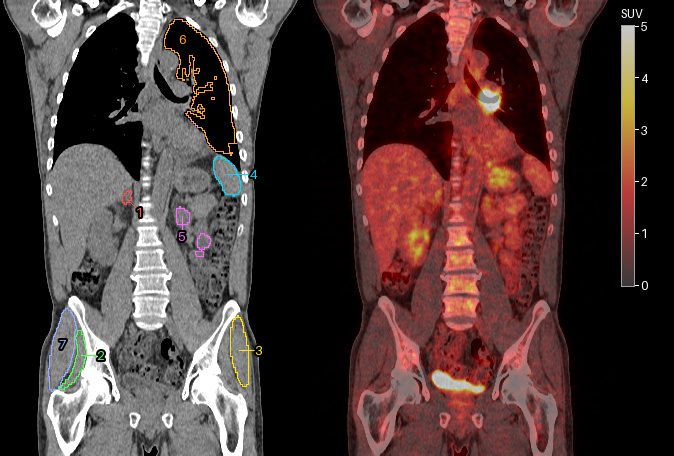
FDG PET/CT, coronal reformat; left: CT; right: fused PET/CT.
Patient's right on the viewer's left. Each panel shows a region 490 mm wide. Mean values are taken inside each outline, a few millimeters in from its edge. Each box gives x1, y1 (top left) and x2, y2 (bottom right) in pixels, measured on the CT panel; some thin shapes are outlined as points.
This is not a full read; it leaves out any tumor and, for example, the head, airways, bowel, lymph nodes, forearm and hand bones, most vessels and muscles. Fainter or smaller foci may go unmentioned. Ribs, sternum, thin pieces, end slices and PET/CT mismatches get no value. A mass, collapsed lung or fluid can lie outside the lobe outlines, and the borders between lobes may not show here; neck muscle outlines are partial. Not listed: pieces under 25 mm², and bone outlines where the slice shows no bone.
The plane lies in the middle of the trunk.
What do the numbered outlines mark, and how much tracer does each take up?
1: right adrenal
2: right gluteus minimus, mean SUV 0.7
3: left gluteus medius, mean SUV 0.6
4: spleen, mean SUV 1.8
5: left kidney
6: upper lobe of the left lung, mean SUV 0.4
7: right gluteus medius, mean SUV 0.6
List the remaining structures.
Left adrenal: x1=173 y1=195 x2=181 y2=202
Bladder: x1=123 y1=373 x2=172 y2=391; peak above the display maximum of SUV 5
Right kidney: x1=88 y1=210 x2=115 y2=264; mean SUV 2.3
Liver: x1=51 y1=144 x2=131 y2=271; mean SUV 1.7
Lower lobe of the left lung: outline 229,144 236,144 239,170 235,166 234,162 221,153 229,154 230,156 232,155 233,152 230,151
Lower lobe of the right lung: x1=53 y1=86 x2=142 y2=179 and x1=131 y1=105 x2=136 y2=110; mean SUV 0.4
Upper lobe of the right lung: x1=65 y1=13 x2=137 y2=89; mean SUV 0.4
Pancreas: x1=188 y1=195 x2=215 y2=213; mean SUV 2.0
Stomach with its contents: x1=174 y1=169 x2=209 y2=190; mean SUV 2.5
Heart muscle: x1=173 y1=128 x2=203 y2=153; mean SUV 1.8
Left atrium: x1=143 y1=105 x2=178 y2=134; mean SUV 0.9
Aorta: x1=152 y1=148 x2=172 y2=213 and x1=160 y1=53 x2=178 y2=70; mean SUV 1.4
Left iliac vein: x1=165 y1=315 x2=182 y2=348; mean SUV 1.0
Pulmonary artery: x1=171 y1=81 x2=184 y2=95
Left gluteus minimus: x1=218 y1=332 x2=236 y2=387; mean SUV 0.7
Left iliopsoas muscle: outline 166,231 172,236 182,262 186,266 196,301 198,302 201,320 209,319 218,310 221,312 219,324 209,337 196,348 191,348 183,341 171,312 171,266 165,258 166,244 164,235; mean SUV 0.7
Right iliopsoas muscle: x1=84 y1=236 x2=132 y2=342; mean SUV 0.7
Left iliac bone and acetabulum: outline 228,300 236,302 238,311 224,328 217,345 217,352 215,353 215,363 219,370 217,378 210,378 209,376 200,378 187,387 187,397 183,399 183,387 185,386 185,379 187,378 193,355 197,347 205,342 220,324 222,312; mean SUV 1.0
Left ischiopubic ramus: x1=162 y1=413 x2=172 y2=427; mean SUV 1.1
Right iliac bone and acetabulum: outline 70,296 76,296 83,304 84,318 88,326 108,347 109,369 114,377 119,396 117,401 112,395 112,387 109,384 97,378 84,378 82,374 87,359 87,349 82,327 75,313 68,305; mean SUV 1.2
Right ischiopubic ramus: x1=129 y1=413 x2=139 y2=427; mean SUV 1.2
Sacrum: x1=136 y1=321 x2=161 y2=329
Left clavicle: x1=194 y1=0 x2=204 y2=5
Right clavicle: x1=79 y1=0 x2=97 y2=7
Left femur: x1=191 y1=375 x2=246 y2=455; mean SUV 0.6
Right femur: x1=47 y1=375 x2=108 y2=455; mean SUV 0.6
Left humerus: x1=235 y1=0 x2=267 y2=27; mean SUV 0.4
Right humerus: x1=32 y1=0 x2=61 y2=27; mean SUV 0.4
Left scapula: x1=215 y1=0 x2=224 y2=8
Right scapula: x1=47 y1=9 x2=66 y2=37 and x1=72 y1=4 x2=82 y2=16; mean SUV 1.2
Vertebrae (parts of 12 levels): x1=147 y1=0 x2=159 y2=1 and x1=139 y1=0 x2=161 y2=18 and x1=137 y1=19 x2=158 y2=33 and x1=138 y1=32 x2=154 y2=46 and x1=140 y1=47 x2=150 y2=61 and x1=143 y1=163 x2=148 y2=168 and x1=143 y1=176 x2=148 y2=179 and x1=143 y1=184 x2=147 y2=187 and x1=143 y1=195 x2=148 y2=198 and x1=140 y1=203 x2=152 y2=220 and x1=137 y1=227 x2=160 y2=245 and x1=133 y1=250 x2=165 y2=269 and x1=130 y1=272 x2=170 y2=294 and x1=133 y1=296 x2=168 y2=316; mean SUV 2.2
Right ribs: outline 121,0 123,0 124,2 128,2 130,5 128,7 117,10 109,18 107,15 110,9 117,6 and x1=131 y1=13 x2=137 y2=20 and x1=86 y1=26 x2=95 y2=37 and x1=72 y1=49 x2=78 y2=61 and x1=63 y1=73 x2=67 y2=83 and x1=57 y1=94 x2=62 y2=102 and x1=51 y1=116 x2=56 y2=127 and x1=48 y1=139 x2=53 y2=149 and x1=47 y1=158 x2=51 y2=170 and x1=47 y1=184 x2=50 y2=194 and x1=52 y1=216 x2=56 y2=224
Left ribs: x1=163 y1=4 x2=168 y2=10 and x1=187 y1=17 x2=199 y2=29 and x1=208 y1=38 x2=217 y2=46 and x1=222 y1=62 x2=228 y2=70 and x1=230 y1=84 x2=234 y2=95 and x1=232 y1=107 x2=236 y2=119 and x1=237 y1=131 x2=241 y2=142 and x1=239 y1=150 x2=245 y2=160 and x1=242 y1=171 x2=246 y2=183 and x1=242 y1=193 x2=246 y2=204 and x1=237 y1=223 x2=242 y2=234
There is a focus of increased uptake in the chest, left of the midline, next to the upper lobe of the left lung and the pulmonary artery (peak above the display maximum of SUV 5), at x1=167 y1=90 x2=190 y2=113. A focus of increased uptake lies in the chest, left of the midline, at x1=166 y1=73 x2=168 y2=78; SUV up to 2.7 here.